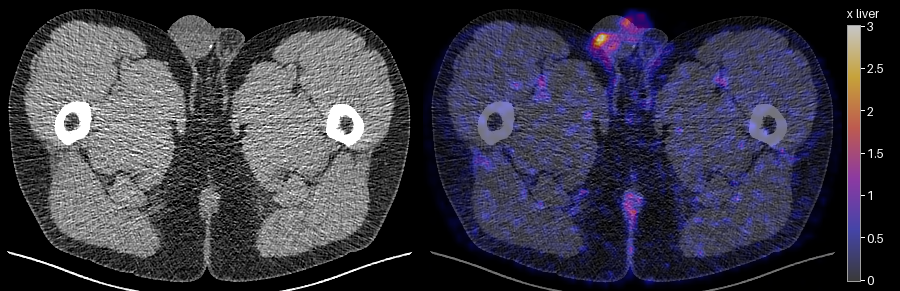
18F-FDG PET/CT, transverse slice; CT on the left, PET fused with CT on the right.
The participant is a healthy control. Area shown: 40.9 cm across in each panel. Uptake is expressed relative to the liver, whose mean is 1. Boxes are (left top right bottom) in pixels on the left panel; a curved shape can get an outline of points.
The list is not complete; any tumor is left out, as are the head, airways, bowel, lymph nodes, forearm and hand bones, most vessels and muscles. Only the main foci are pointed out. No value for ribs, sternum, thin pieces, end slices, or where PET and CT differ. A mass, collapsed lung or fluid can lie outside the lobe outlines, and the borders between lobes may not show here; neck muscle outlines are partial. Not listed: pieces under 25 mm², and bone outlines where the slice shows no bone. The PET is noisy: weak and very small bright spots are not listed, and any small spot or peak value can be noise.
Level of the upper thighs, below the pelvic bones.
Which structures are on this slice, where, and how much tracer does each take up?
The left gluteus maximus is at (260 159 365 253), mean uptake 0.2 times the liver's. The right gluteus maximus is at (54 159 156 253), mean uptake 0.2 times the liver's. Left femur, (326 103 363 145), mean uptake 0.2 times the liver's. Right femur (54 100 91 145): mean uptake 0.2 times the liver's.